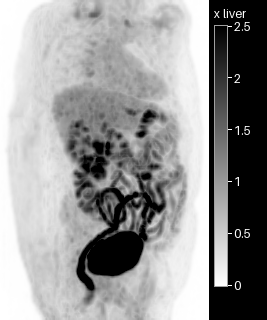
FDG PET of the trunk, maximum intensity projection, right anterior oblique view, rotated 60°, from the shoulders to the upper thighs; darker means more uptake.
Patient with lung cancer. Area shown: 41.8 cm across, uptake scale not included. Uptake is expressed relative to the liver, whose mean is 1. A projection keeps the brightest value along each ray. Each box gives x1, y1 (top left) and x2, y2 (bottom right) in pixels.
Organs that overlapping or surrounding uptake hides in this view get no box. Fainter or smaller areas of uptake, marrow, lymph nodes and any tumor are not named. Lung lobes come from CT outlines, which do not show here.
Heart x1=95 y1=64 x2=167 y2=105: peak uptake 1.2 times the liver's mean. The liver is at x1=51 y1=85 x2=156 y2=153, projected value about 1.1 x the liver's mean. Right kidney x1=60 y1=117 x2=96 y2=173: peak over 2.5 x liver, where the scale ends. Left kidney, x1=98 y1=122 x2=134 y2=173, peak uptake 2.3 times the liver's mean. Urinary bladder x1=85 y1=217 x2=146 y2=278: peak over 2.5 x liver, where the scale ends.
A focus of increased uptake lies over the spleen, at x1=135 y1=130 x2=146 y2=138; peak over 2.5 x liver, where the scale ends. A focus of increased uptake lies at the level of the lower neck or upper chest, 13 cm right of the midline, at x1=89 y1=12 x2=99 y2=18; peak uptake 1.6 times the liver's mean.
Further increased uptake at x1=90 y1=187 x2=127 y2=227, x1=90 y1=162 x2=105 y2=180 and x1=148 y1=189 x2=166 y2=213 (brightest of these: peak over 2.5 x liver, where the scale ends) lies outside the named organs, though on this projection it may overlap them. There is also increased uptake at x1=75 y1=234 x2=100 y2=290, x1=124 y1=192 x2=155 y2=223 and x1=91 y1=139 x2=105 y2=155 on this projection (brightest of these: peak over 2.5 x liver, where the scale ends).